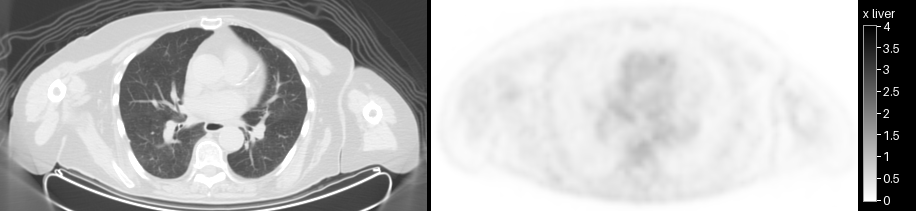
PET/CT with FDG, axial slice (lung window); CT on the left, PET in inverted gray scale on the right.
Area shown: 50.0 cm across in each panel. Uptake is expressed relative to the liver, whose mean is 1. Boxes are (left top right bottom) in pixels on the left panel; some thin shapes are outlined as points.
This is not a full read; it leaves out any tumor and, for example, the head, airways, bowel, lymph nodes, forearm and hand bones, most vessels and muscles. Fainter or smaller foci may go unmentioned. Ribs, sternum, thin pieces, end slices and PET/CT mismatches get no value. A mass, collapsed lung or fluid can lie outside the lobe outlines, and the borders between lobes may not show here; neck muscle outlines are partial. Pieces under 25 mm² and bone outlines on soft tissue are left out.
Thoracic level.
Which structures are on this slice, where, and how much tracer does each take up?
[{"structure": "left lower lobe", "location": "(227 118 303 177) and (243 117 257 130)", "uptake": "mean uptake 0.2 times the liver's"}, {"structure": "right lower lobe", "location": "(122 114 193 179) and (195 122 205 143) and (179 131 189 147)", "uptake": "mean uptake 0.2 times the liver's"}, {"structure": "right middle lobe", "location": "(119 61 187 120)", "uptake": "mean uptake 0.3 times the liver's"}, {"structure": "left upper lobe", "location": "(230 25 307 122)", "uptake": "mean uptake 0.2 times the liver's"}, {"structure": "right upper lobe", "location": "outline 189,27 211,30 212,33 197,46 187,65 143,61 121,83 126,67 135,55 143,52 167,32", "uptake": "mean uptake 0.2 times the liver's"}, {"structure": "left atrium", "location": "(202 95 239 117)"}, {"structure": "aorta", "location": "(193 54 223 84) and (218 126 243 150)", "uptake": "mean uptake 0.8 times the liver's"}, {"structure": "junction of the right ventricular outflow tract and the main pulmonary artery", "location": "(225 50 246 81)"}, {"structure": "pulmonary artery", "location": "(258 130 262 134)"}, {"structure": "left deep back muscles", "location": "(214 183 238 193)"}, {"structure": "right deep back muscles", "location": "(180 183 205 194)"}, {"structure": "left humerus", "location": "(363 101 381 122)", "uptake": "mean uptake 0.2 times the liver's"}, {"structure": "right humerus", "location": "(48 79 65 101)", "uptake": "mean uptake 0.3 times the liver's"}, {"structure": "right scapula", "location": "(113 162 133 186)"}, {"structure": "sternum", "location": "(200 18 221 28)"}, {"structure": "vertebra", "location": "(196 141 223 168) and (194 175 224 186)", "uptake": "mean uptake 0.9 times the liver's"}, {"structure": "right ribs", "location": "(124 50 136 64) and (114 69 123 84) and (113 91 118 106) and (117 119 124 137) and (129 153 147 179)"}, {"structure": "left ribs", "location": "(285 50 295 62) and (302 76 309 87) and (308 100 313 111) and (301 122 308 136) and (275 146 295 175) and (223 165 226 172)"}]